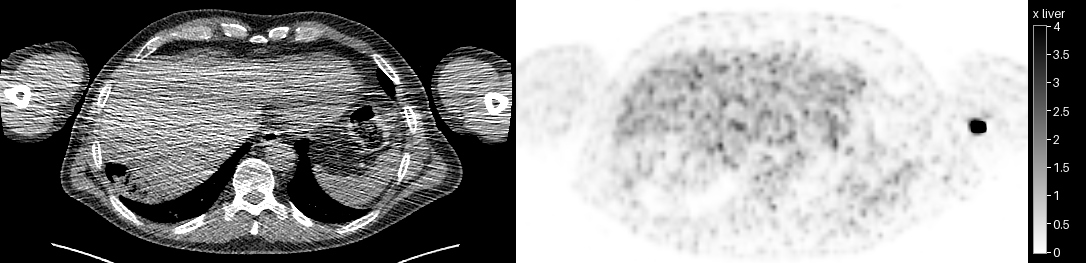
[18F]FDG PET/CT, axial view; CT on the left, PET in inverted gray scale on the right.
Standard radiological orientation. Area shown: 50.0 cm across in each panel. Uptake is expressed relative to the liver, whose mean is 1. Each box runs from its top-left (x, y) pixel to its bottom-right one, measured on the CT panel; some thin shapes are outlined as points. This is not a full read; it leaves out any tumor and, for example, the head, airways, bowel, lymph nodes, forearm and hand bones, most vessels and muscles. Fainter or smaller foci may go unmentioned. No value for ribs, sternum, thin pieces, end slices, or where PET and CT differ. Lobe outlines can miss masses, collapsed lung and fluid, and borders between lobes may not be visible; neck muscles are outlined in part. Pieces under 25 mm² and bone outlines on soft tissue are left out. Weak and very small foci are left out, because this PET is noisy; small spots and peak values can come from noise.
Level of the lung bases and upper abdomen.
On this slice:
- Liver: (101, 58) to (268, 198); here 1.0 times the whole liver's mean
- Left lower lobe: outline (305, 140) (314, 150) (312, 158) (321, 186) (345, 205) (369, 208) (364, 215) (350, 221) (324, 222) (304, 215) (296, 207) (288, 195) (288, 183) (295, 178) (301, 159) (296, 144); mean uptake 0.3 times the liver's
- Right lower lobe: outline (244, 144) (251, 144) (248, 152) (238, 159) (234, 172) (214, 202) (194, 218) (180, 222) (152, 221) (130, 210) (121, 199) (157, 203) (180, 196) (211, 176) (239, 145); mean uptake 0.1 times the liver's
- Left upper lobe: (378, 68) to (395, 100)
- Spleen: (319, 148) to (398, 204); mean uptake 0.8 times the liver's
- Myocardium: (323, 72) to (357, 111); mean uptake 1.5 times the liver's
- Right ventricle: (280, 55) to (348, 97); mean uptake 0.9 times the liver's
- Aorta: (267, 144) to (297, 173); mean uptake 1.0 times the liver's
- Inferior vena cava: (233, 117) to (260, 139); mean uptake 1.1 times the liver's
- Left deep back muscles: (260, 214) to (310, 239); mean uptake 0.2 times the liver's
- Right deep back muscles: (200, 212) to (250, 238); mean uptake 0.3 times the liver's
- Left humerus: (484, 92) to (508, 114); mean uptake 0.2 times the liver's
- Right humerus: (4, 85) to (31, 107); mean uptake 0.3 times the liver's
- Sternum: (252, 36) to (266, 41)
- Vertebrae (parts of two levels): (223, 158) to (285, 219) and (251, 222) to (257, 233); mean uptake 0.8 times the liver's
- Right ribs: (135, 38) to (154, 59) and (98, 86) to (110, 105) and (92, 142) to (100, 165) and (111, 197) to (137, 222) and (175, 216) to (203, 233)
- Left ribs: (374, 55) to (397, 82) and (405, 106) to (416, 128) and (398, 154) to (408, 181) and (291, 205) to (311, 225) and (338, 211) to (377, 231)
Focal uptake in or next to an arm or hand, at (453, 118) to (470, 133): peak over 4 x liver, where the scale ends.